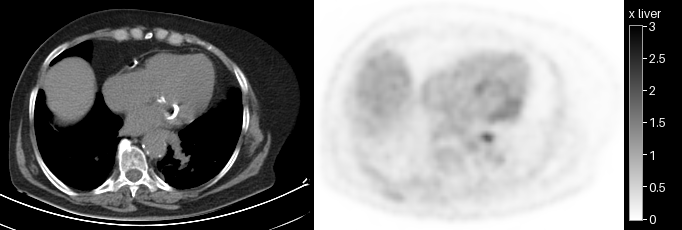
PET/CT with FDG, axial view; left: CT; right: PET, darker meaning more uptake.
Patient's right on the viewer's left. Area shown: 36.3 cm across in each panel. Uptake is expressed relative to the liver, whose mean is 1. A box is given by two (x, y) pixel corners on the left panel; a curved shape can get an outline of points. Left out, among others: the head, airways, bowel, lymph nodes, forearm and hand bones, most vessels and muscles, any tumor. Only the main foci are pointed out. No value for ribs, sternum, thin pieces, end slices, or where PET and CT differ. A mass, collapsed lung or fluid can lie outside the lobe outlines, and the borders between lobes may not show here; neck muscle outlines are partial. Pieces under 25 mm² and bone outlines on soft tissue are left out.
Lower chest and upper abdomen.
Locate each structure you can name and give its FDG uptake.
[{"structure": "liver", "location": "(43, 56)-(96, 123)", "uptake": "mean uptake on this slice 0.9 times the whole liver's mean"}, {"structure": "lower lobe of the left lung", "location": "(157, 128)-(234, 188)", "uptake": "about 0.4 x liver"}, {"structure": "lower lobe of the right lung", "location": "(34, 90)-(122, 189)", "uptake": "about 0.4 x liver"}, {"structure": "middle lobe of the right lung", "location": "outline (83, 42) (91, 43) (90, 55) (87, 57) (79, 54) (68, 54) (51, 63) (60, 53)"}, {"structure": "upper lobe of the left lung", "location": "(188, 90)-(242, 146)", "uptake": "about 0.2 x liver"}, {"structure": "heart muscle", "location": "outline (195, 54) (205, 56) (213, 64) (214, 90) (206, 109) (194, 120) (180, 124) (175, 119) (195, 110) (206, 93) (210, 79) (207, 63) (194, 60) (155, 96) (153, 90) (174, 66)"}, {"structure": "left atrium", "location": "(127, 102)-(173, 131)", "uptake": "about 0.8 x liver"}, {"structure": "right atrium", "location": "(102, 71)-(151, 112)", "uptake": "about 0.7 x liver"}, {"structure": "left ventricle", "location": "(156, 61)-(209, 118)", "uptake": "about 0.9 x liver"}, {"structure": "right ventricle", "location": "(136, 52)-(189, 90)", "uptake": "about 0.8 x liver"}, {"structure": "aorta", "location": "(143, 133)-(166, 157)", "uptake": "about 0.8 x liver"}, {"structure": "left paraspinal muscles", "location": "(137, 188)-(176, 203)", "uptake": "about 0.4 x liver"}, {"structure": "right paraspinal muscles", "location": "(96, 189)-(128, 206)", "uptake": "about 0.5 x liver"}, {"structure": "sternum", "location": "(146, 33)-(151, 38)"}, {"structure": "vertebrae (parts of two levels)", "location": "(110, 145)-(156, 190) and (130, 187)-(137, 195)", "uptake": "about 0.7 x liver"}, {"structure": "right ribs", "location": "(44, 45)-(63, 64) and (29, 89)-(36, 117) and outline (39, 160) (60, 183) (76, 194) (68, 194) (57, 187) (45, 174) and (94, 178)-(113, 193)"}, {"structure": "left ribs", "location": "(235, 69)-(246, 91) and (243, 108)-(248, 130) and (212, 150)-(238, 183) and (153, 175)-(170, 190)"}]
Focal uptake in the chest, left of the midline, next to the lower lobe of the left lung, at (174, 134)-(177, 141): up to 1.8 x liver.